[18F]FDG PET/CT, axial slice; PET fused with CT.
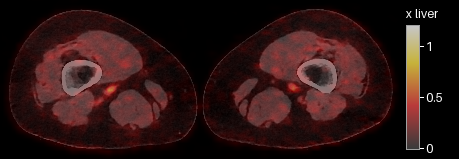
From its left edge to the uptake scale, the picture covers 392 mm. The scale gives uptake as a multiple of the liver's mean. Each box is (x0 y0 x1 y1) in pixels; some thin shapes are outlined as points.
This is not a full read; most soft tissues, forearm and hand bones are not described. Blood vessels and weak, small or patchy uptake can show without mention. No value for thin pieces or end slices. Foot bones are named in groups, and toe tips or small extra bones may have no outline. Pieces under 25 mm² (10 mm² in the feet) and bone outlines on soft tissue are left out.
The slice passes through the thighs.
Left femur, (297 58 336 92), mean uptake 0.1 times the liver's. Right femur, (61 59 101 95), mean uptake 0.1 times the liver's.